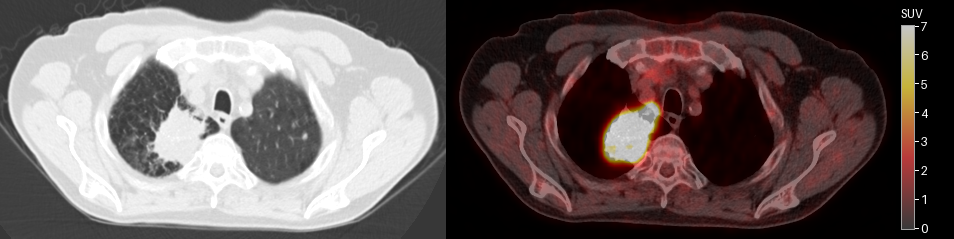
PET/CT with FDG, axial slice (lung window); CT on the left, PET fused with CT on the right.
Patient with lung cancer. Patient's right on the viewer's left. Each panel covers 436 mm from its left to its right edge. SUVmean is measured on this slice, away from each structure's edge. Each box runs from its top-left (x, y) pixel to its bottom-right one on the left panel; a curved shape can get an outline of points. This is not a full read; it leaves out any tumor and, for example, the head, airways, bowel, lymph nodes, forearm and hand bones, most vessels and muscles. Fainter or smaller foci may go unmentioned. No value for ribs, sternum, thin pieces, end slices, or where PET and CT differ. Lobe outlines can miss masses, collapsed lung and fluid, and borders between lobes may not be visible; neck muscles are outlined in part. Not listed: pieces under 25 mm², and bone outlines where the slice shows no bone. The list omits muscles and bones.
Thoracic level.
[{"structure": "left lower lobe", "location": "(245, 162) to (292, 184)"}, {"structure": "left upper lobe", "location": "(231, 72) to (321, 176)", "uptake": "SUVmean 0.4"}, {"structure": "right upper lobe", "location": "(108, 58) to (186, 177) and (208, 117) to (218, 134)", "uptake": "SUVmean 0.4"}]
An area of increased uptake lies in the right lung field, in or next to the right upper lobe, covering (152, 100) to (211, 164); peak above SUV 7, the top of the scale.